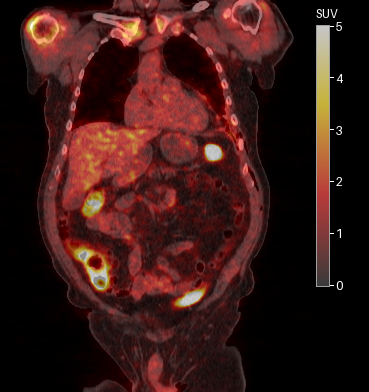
PET/CT with FDG, coronal reformat; fused image.
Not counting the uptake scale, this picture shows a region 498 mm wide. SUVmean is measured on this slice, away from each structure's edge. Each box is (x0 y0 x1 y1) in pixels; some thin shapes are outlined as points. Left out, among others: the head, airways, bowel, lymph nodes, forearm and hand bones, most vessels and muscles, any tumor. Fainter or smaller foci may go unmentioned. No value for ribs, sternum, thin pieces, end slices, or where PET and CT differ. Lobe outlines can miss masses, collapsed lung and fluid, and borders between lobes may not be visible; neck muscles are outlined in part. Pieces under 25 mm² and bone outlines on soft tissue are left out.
The plane lies in the front part of the trunk.
Gallbladder (63 189 84 209): SUVmean about 1.1. Liver (62 122 159 200): SUVmean about 2.0. Right middle lobe (72 81 129 127): SUVmean about 0.4. Left upper lobe, (164 34 224 123) and (226 126 229 132), SUVmean about 0.4. Right upper lobe, (82 39 137 85), SUVmean about 0.4. Pancreas (145 167 178 179): SUVmean about 0.8. The stomach is at (159 133 198 164) and (113 144 152 185), SUVmean about 1.3. Myocardium, (163 92 208 134), SUVmean about 1.3. The right atrium is at (123 84 147 127), SUVmean about 1.3. Left ventricle, (174 99 203 130), SUVmean about 1.4. Right ventricle, outline 163,86 179,86 182,90 181,93 170,98 163,105 162,119 165,128 143,127 149,105 163,105 167,100, SUVmean about 1.5. Aorta, (137 53 159 98), SUVmean about 1.3. Pulmonary artery, (163 77 178 85), SUVmean about 1.2. Left clavicle (155 15 169 33) and (193 0 207 10): SUVmean about 2.0. Right clavicle (94 13 139 35): SUVmean about 1.9. Left humerus (231 0 261 33): SUVmean about 0.8. The right humerus is at (30 13 58 44), SUVmean about 1.9 outside the focus. Left scapula at (223 8 230 18). Right ribs at (110 26 119 37) and (100 38 106 42) and (87 53 92 59) and (79 69 83 78) and (75 88 79 95) and (70 101 74 110) and (66 120 70 128) and (62 144 65 153) and (54 165 58 177). Left ribs at (170 23 183 35) and (190 34 196 40) and (206 47 212 53) and (216 64 220 70) and (221 79 226 87) and (226 96 230 104) and (231 114 236 125) and (238 139 242 149) and (243 163 247 173).
There is a focus of increased uptake at the edge of the right humerus (peak SUV 4.7 in this picture), at (26 15 36 35).
There is also increased uptake at (87 266 106 290), (205 144 220 158) and (77 249 89 262) (highest among them: peak over SUV 5, where the scale ends), outside the named organs. Uptake is also increased at (177 291 201 305), (86 197 100 213) and (84 208 86 211) (highest among them: peak over SUV 5, where the scale ends).